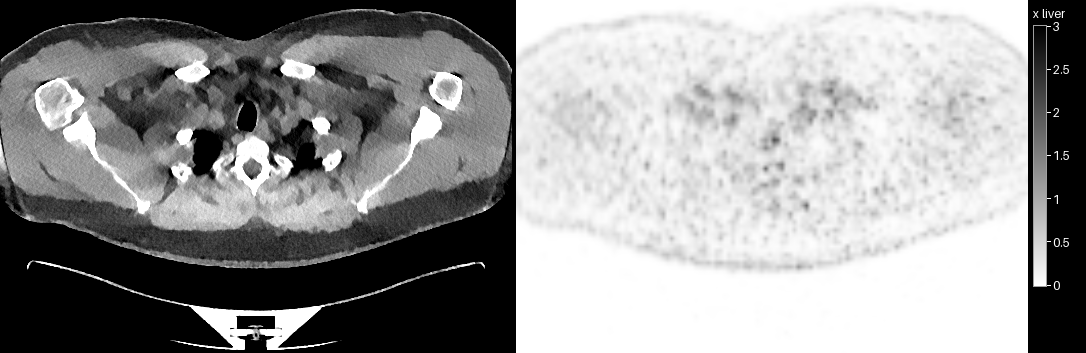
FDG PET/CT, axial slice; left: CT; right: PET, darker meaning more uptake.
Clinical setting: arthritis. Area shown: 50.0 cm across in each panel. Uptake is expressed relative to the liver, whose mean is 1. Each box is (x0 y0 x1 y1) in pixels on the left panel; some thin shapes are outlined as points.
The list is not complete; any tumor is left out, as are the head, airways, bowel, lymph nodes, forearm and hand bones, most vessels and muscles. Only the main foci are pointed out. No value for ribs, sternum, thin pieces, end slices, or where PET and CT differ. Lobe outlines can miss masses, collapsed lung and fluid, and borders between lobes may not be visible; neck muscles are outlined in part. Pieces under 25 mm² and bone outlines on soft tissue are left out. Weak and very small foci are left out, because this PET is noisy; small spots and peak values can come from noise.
Lower neck and top of the chest.
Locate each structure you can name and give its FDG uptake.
On this slice:
Upper lobe of the left lung: (295 127 318 168)
Upper lobe of the right lung: (190 129 223 173); about 0.3 x liver
Left paraspinal muscles: (260 181 294 215); about 0.4 x liver
Right paraspinal muscles: (212 181 250 215); about 0.3 x liver
Left clavicle: (279 58 314 77); about 0.3 x liver
Right clavicle: (176 61 212 80); about 0.3 x liver
Left humerus: (430 71 463 110); about 0.5 x liver
Right humerus: (34 77 82 128); about 0.5 x liver
Left scapula: outline 424,108 438,117 440,130 432,139 415,146 409,162 369,198 366,211 361,211 358,204 364,195 392,175 407,159 413,127 419,122; about 0.4 x liver
Right scapula: outline 80,112 85,112 94,131 97,156 143,203 148,204 145,211 138,211 132,194 93,159 85,146 67,142 63,136 63,127; about 0.4 x liver
Vertebrae (parts of two levels): (236 138 268 154) and outline 256,155 264,155 270,166 283,172 283,177 262,182 255,197 241,180 222,182 221,175 235,165 236,158; about 0.7 x liver
Right ribs: (177 129 191 143) and (212 154 234 171) and (172 164 189 180)
Left ribs: (312 118 330 134) and (323 150 340 169) and (273 156 293 170)